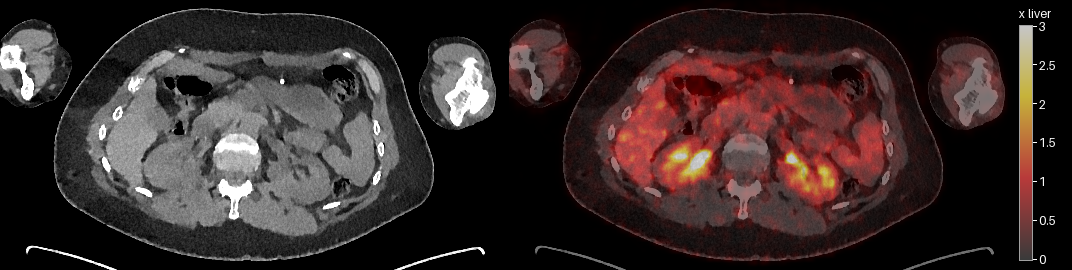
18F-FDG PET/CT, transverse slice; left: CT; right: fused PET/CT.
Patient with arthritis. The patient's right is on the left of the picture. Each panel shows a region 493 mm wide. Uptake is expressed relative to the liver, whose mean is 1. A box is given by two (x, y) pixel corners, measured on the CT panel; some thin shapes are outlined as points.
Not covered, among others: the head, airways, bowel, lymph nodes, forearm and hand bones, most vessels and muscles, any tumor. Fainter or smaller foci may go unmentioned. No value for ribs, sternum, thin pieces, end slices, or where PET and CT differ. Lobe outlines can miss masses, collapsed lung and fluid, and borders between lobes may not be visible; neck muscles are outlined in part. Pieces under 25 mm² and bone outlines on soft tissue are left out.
Abdominal level.
| Structure | Location | Uptake |
|---|---|---|
| gallbladder | (144, 107)-(166, 129) | mean uptake 0.7 times the liver's |
| left kidney | (269, 154)-(329, 201) | mean uptake 1.4 times the liver's |
| right kidney | (144, 142)-(198, 187) | mean uptake 1.6 times the liver's |
| liver | (106, 77)-(155, 182) and (176, 62)-(228, 79) | here 1.0 times the whole liver's mean |
| pancreas | (207, 93)-(255, 115) | mean uptake 0.7 times the liver's |
| stomach | (252, 79)-(338, 126) | mean uptake 0.5 times the liver's |
| aorta | (239, 113)-(260, 133) | mean uptake 0.7 times the liver's |
| inferior vena cava | (212, 108)-(231, 127) | - |
| left deep back muscles | (241, 194)-(308, 233) | mean uptake 0.2 times the liver's |
| right deep back muscles | (160, 191)-(227, 224) | mean uptake 0.1 times the liver's |
| left humerus | (447, 67)-(481, 122) | mean uptake 0.1 times the liver's |
| right humerus | (1, 44)-(33, 99) | mean uptake 0.2 times the liver's |
| vertebrae (parts of two levels) | (216, 134)-(258, 159) and (218, 179)-(226, 192) and (244, 180)-(252, 192) and (221, 183)-(248, 218) | mean uptake 0.3 times the liver's |
| right ribs | (129, 78)-(137, 91) and (112, 106)-(122, 119) and (100, 125)-(105, 139) and (103, 157)-(110, 171) and (135, 187)-(152, 197) | - |
| left ribs | (374, 121)-(379, 134) and (378, 143)-(384, 154) and (372, 171)-(379, 184) and (323, 202)-(339, 209) | - |
On PET there is increased uptake at (277, 153)-(297, 178) and (311, 168)-(318, 181), in or next to the left kidney (highest among them: peak above 3 times the liver's mean, the top of the scale). Increased uptake in or close to the right kidney lies at (162, 149)-(178, 161) and (174, 150)-(200, 176); highest among them: peak above 3 times the liver's mean, the top of the scale.